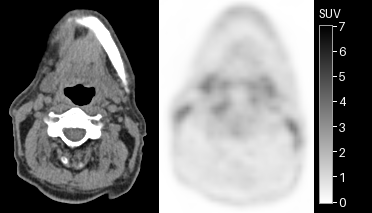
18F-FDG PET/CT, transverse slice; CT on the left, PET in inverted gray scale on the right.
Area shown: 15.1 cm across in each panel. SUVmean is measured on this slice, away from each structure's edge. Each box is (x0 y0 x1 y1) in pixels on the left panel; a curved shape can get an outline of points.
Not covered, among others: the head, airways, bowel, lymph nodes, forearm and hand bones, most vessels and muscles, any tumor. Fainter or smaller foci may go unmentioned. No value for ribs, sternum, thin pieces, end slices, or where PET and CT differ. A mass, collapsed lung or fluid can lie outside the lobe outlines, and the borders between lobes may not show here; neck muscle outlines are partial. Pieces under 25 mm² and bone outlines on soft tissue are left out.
Level of the upper cervical spine.
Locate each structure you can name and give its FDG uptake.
Structures:
- Cervical vertebra: (45 108 101 147); SUVmean 1.7
A focus of increased uptake lies at the level of the upper neck, far left of the midline, at (130 122 137 133); peak SUV 3.6 in this picture. Focal uptake at the level of the upper neck, right of the midline, in front of the spine, at (43 79 52 91): peak SUV 3.4 in this picture. There is a focus of increased uptake at the level of the upper neck, far right of the midline (peak SUV 3.3 in this picture), at (20 107 29 116). There is a focus of increased uptake at the level of the upper neck, left of the midline, in front of the spine (peak SUV 3.1 in this picture), at (107 86 112 93).